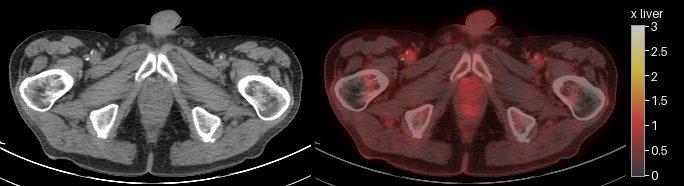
18F-FDG PET/CT, axial view; CT on the left, PET fused with CT on the right.
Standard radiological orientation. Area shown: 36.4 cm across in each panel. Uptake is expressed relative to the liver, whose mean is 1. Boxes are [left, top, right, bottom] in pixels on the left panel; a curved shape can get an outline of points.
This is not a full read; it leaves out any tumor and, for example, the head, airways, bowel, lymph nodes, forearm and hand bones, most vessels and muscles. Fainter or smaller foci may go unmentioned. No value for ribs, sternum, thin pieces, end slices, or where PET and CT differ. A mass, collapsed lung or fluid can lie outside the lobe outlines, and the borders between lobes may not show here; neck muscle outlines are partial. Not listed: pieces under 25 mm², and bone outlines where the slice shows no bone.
Pelvic level.
The left gluteus maximus is at [171, 120, 267, 165], mean uptake 0.3 times the liver's. The right gluteus maximus is at [33, 114, 134, 162], mean uptake 0.3 times the liver's. The left iliopsoas is at [234, 59, 255, 72]. Right iliopsoas, [60, 56, 81, 71], mean uptake 0.3 times the liver's. Left ischium, [192, 107, 219, 141], mean uptake 0.4 times the liver's. The left pubic body is at [157, 52, 176, 82], mean uptake 0.5 times the liver's. Right ischium [90, 104, 117, 137]: mean uptake 0.4 times the liver's. The right pubic body is at [136, 53, 155, 81], mean uptake 0.5 times the liver's. The left femur is at [237, 75, 289, 120], mean uptake 0.2 times the liver's. The right femur is at [20, 69, 73, 111], mean uptake 0.3 times the liver's.